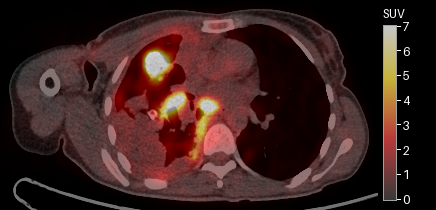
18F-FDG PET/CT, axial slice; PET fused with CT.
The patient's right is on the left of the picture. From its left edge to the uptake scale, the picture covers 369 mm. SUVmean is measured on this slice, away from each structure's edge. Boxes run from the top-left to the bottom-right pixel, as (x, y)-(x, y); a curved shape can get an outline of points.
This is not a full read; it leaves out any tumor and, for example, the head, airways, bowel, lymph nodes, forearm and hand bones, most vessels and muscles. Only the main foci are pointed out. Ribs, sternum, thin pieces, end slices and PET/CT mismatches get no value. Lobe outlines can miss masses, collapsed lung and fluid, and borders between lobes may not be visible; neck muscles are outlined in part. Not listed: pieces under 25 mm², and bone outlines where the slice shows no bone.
The slice passes through the chest.
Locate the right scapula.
Outline (101, 149) (105, 149) (115, 162) (128, 181) (126, 185) (109, 170) (102, 159).
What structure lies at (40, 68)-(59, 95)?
Right humerus, SUVmean 0.3.
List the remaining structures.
Vertebrae (parts of two levels): (204, 125)-(234, 155) and (203, 164)-(236, 177) and (217, 181)-(222, 186); SUVmean 1.8
Right deep back muscles: (180, 171)-(216, 189); SUVmean 0.6
Right ribs: (112, 59)-(125, 82) and (105, 97)-(110, 115) and (108, 127)-(114, 144) and (119, 154)-(130, 172) and (146, 179)-(167, 188)
Right upper lobe: (115, 36)-(182, 112)
Sternum: (203, 19)-(233, 32)
Right lower lobe: (155, 111)-(196, 166) and (140, 107)-(159, 119) and (195, 110)-(201, 120)
Junction of the right ventricular outflow tract and the main pulmonary artery: (226, 43)-(251, 72)
Left scapula: (312, 139)-(351, 180)
Left ribs: (292, 37)-(313, 62) and (326, 85)-(332, 101) and (328, 114)-(333, 129) and (320, 139)-(328, 158) and (234, 153)-(245, 167) and (286, 168)-(310, 187)
Left upper lobe: (228, 25)-(328, 113); SUVmean 0.3
Left deep back muscles: (225, 171)-(258, 190); SUVmean 0.6
Left lower lobe: (237, 113)-(328, 179) and (256, 110)-(267, 116); SUVmean 0.4
Left atrium: (205, 83)-(241, 107); SUVmean 1.0
Right middle lobe: outline (180, 71) (184, 74) (184, 78) (176, 87) (175, 92) (161, 101) (160, 107) (157, 106) (154, 101) (156, 88) (164, 85)
Aorta: (200, 57)-(227, 78) and (226, 111)-(247, 130); SUVmean 1.2
A focus of increased uptake lies at the edge of the right upper lobe, at (142, 46)-(173, 86); peak above SUV 7, the top of the scale. An area of increased uptake lies in the chest, right of the midline, next to the right lower lobe and the spine, covering (188, 97)-(218, 161); peak above SUV 7, the top of the scale. There is a focus of increased uptake in the chest, right of the midline, next to the right middle lobe and the right lower lobe (peak above SUV 7, the top of the scale), at (154, 89)-(188, 122).